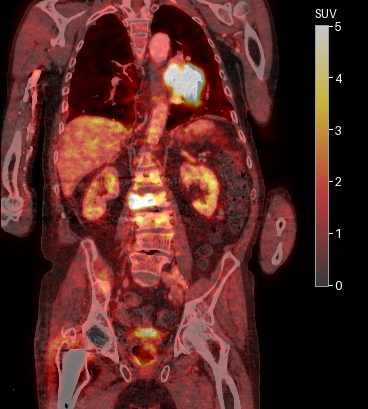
[18F]FDG PET/CT, coronal view; fused image.
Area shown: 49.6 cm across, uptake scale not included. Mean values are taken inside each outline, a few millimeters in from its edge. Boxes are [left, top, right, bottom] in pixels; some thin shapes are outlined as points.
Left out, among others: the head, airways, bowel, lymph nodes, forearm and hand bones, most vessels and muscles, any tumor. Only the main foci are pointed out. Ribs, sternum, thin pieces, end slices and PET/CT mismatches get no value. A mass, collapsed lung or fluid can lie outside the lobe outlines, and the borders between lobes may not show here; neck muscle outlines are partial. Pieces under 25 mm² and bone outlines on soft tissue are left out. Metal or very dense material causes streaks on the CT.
The plane lies in the middle of the trunk.
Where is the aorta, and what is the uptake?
At [148, 99, 166, 144] and [149, 33, 168, 62]; mean SUV 1.9, similar to the liver.
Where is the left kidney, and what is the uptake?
At [180, 163, 217, 215]; mean SUV 2.8, above the liver.
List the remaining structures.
Right iliacus muscle: [98, 260, 109, 276]
Right adrenal: [110, 155, 116, 162]
Left psoas muscle: [171, 204, 191, 276] and [168, 192, 172, 201]; mean SUV 1.2
Lower lobe of the left lung: [167, 103, 203, 128] and outline 202,87 202,90 201,91 201,93 200,94 200,96 199,97 200,98 202,98 205,101 208,101 209,102 210,102 207,102 206,103 207,104 212,104 212,105 213,106 218,106 219,107 220,106 221,106 221,108 220,108 219,109 219,111 218,111 218,110 216,107 214,107 213,108 213,110 214,111 215,111 216,112 216,113 213,113 212,112 209,112 209,111 210,110 209,109 209,108 205,104 204,104 203,103 201,103 200,104 202,106 202,108 203,109 205,109 206,112 204,110 203,110 203,109 202,108 201,108 200,107 200,106 198,104 199,104 200,103 200,100 199,99 199,95 200,94 200,92 201,91 201,88 and [209, 89, 214, 100] and [223, 103, 231, 111]
Lower lobe of the right lung: [68, 31, 138, 128]; mean SUV 0.6, well below the liver
Left gluteus minimus: [215, 284, 231, 330]; mean SUV 1.0
Left iliac artery: [171, 266, 186, 287]; mean SUV 2.0, similar to the liver
Left iliopsoas muscle: [186, 262, 219, 299]; mean SUV 1.1
Right gluteus minimus: outline 87,290 89,290 90,298 88,312 83,321 76,326 75,325 77,321 84,313
Right ribs: outline 107,6 113,7 115,9 114,12 103,13 87,24 88,19 93,14 101,11 and [123, 19, 127, 26] and [76, 41, 83, 50] and [70, 58, 75, 67] and [65, 73, 71, 81] and [62, 87, 68, 94] and [62, 101, 67, 111] and [59, 123, 62, 132] and [53, 150, 57, 162] and [54, 184, 58, 193] and [62, 213, 64, 217]
Left iliac bone and acetabulum: outline 226,251 229,251 238,260 238,265 225,278 217,292 211,310 213,322 210,327 193,326 183,339 189,348 189,352 181,352 175,356 173,355 173,346 175,345 176,333 183,317 185,303 203,294 216,282 220,274 220,264 222,263 220,260; mean SUV 1.1
Left adrenal: [180, 149, 189, 157]
Pulmonary artery: [168, 59, 182, 69]
Left gluteus medius: [229, 271, 244, 328]; mean SUV 1.1
Left scapula: [198, 0, 233, 24]; mean SUV 0.9
Left humerus: outline 240,0 246,1 247,12 245,19 257,36 261,46 263,54 263,73 261,78 254,71 245,52 244,23 232,14 232,9; mean SUV 0.4
Sacrum: [135, 278, 152, 285]
Right femur: [56, 328, 88, 408] and [88, 334, 98, 345]; mean SUV 0.4
Right psoas muscle: [117, 193, 130, 245]; mean SUV 1.2
Upper lobe of the right lung: [88, 14, 130, 51]; mean SUV 0.5, well below the liver
Left ischiopubic ramus and ischium: [160, 365, 169, 381]
Left ribs: [169, 0, 174, 2] and [151, 4, 158, 10] and [192, 17, 201, 24] and [207, 39, 213, 47] and [214, 55, 219, 62] and [219, 70, 224, 79] and [225, 86, 230, 95] and [231, 110, 236, 122] and [238, 130, 244, 141] and [247, 157, 250, 167] and [251, 189, 255, 198]
Right gluteus maximus: [53, 301, 60, 320]
Vertebrae (parts of 11 levels): [122, 0, 130, 2] and [115, 1, 150, 19] and [129, 22, 147, 34] and [131, 36, 146, 48] and [134, 50, 144, 58] and [137, 153, 152, 167] and [152, 170, 156, 172] and [133, 171, 161, 188] and [132, 191, 169, 207] and [133, 211, 170, 229] and [135, 233, 172, 252] and [129, 252, 167, 275]; mean SUV 1.9 away from the focus
Left femur: [182, 323, 239, 408]; mean SUV 0.7
Right kidney: [82, 166, 118, 218]; mean SUV 2.4, similar to the liver
Right scapula: outline 42,0 56,0 54,8 68,18 85,11 67,22 63,31 62,46 51,45 51,38 57,36 59,29 54,19 39,7 38,3; mean SUV 0.8
Upper lobe of the left lung: outline 162,5 174,6 187,14 203,31 216,63 219,77 219,80 216,78 214,80 219,96 216,100 215,93 211,88 210,92 211,83 205,80 203,71 195,63 193,65 186,62 182,55 173,54 171,39 166,32 161,30 152,32 151,26 154,14 and [218, 92, 227, 105] and [207, 103, 214, 105]; mean SUV 0.6, well below the liver
Spleen: [186, 119, 214, 135]; mean SUV 2.1, similar to the liver
Left iliac vein: [161, 271, 182, 300]; mean SUV 1.7, below the liver
Right humerus: [2, 129, 22, 210]; mean SUV 0.7
Right pelvic bone: outline 85,239 91,239 95,245 95,254 97,255 93,263 95,274 101,280 107,280 108,282 108,300 105,313 116,339 118,362 128,368 130,381 124,379 119,370 119,363 100,351 101,341 94,331 90,329 84,332 82,330 82,325 87,319 92,304 92,285 86,266 84,247 81,244 81,241; mean SUV 1.0
Right gluteus medius: [57, 247, 84, 329]; mean SUV 1.1
Liver: [57, 116, 123, 195]; mean SUV 2.2
Increased uptake in the chest, left of the midline, next to the upper lobe of the left lung and the lower lobe of the left lung covers [164, 62, 204, 106] (peak above the display maximum of SUV 5). Focal uptake at the edge of the spine, at [129, 193, 155, 209]: peak above the display maximum of SUV 5.
There is increased uptake at [140, 329, 155, 334] (peak above the display maximum of SUV 5).